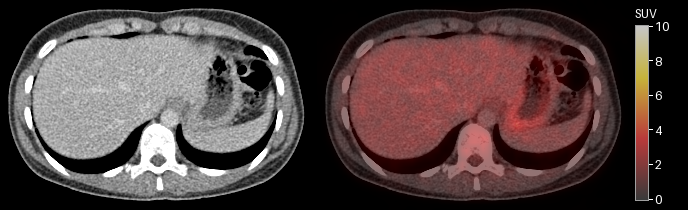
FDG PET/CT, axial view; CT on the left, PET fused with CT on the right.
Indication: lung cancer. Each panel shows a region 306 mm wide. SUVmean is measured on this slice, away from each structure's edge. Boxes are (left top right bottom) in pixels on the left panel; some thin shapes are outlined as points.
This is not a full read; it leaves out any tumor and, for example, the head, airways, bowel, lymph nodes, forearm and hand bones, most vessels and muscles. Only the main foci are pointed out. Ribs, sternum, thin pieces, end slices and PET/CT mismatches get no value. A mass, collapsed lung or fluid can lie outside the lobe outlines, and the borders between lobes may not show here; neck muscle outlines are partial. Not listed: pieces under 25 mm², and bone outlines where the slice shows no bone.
Lower chest and upper abdomen.
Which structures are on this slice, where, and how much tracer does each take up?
Liver, (33 35 214 157), mean SUV 1.9. The lower lobe of the left lung is at outline 274,121 263,148 250,162 233,168 198,165 187,159 178,145 179,126 183,139 195,149 214,153 239,152 257,143, mean SUV 0.6. Lower lobe of the right lung: outline 143,124 131,156 120,165 102,172 73,171 58,162 41,142 61,157 91,160 116,150. Middle lobe of the right lung at (121 33 133 37). Upper lobe of the left lung at (246 46 265 57). The spleen is at (186 110 270 151) and (267 95 271 103), mean SUV 1.6. Stomach with its contents, (181 55 242 131), mean SUV 1.9. Aorta (161 109 179 126): mean SUV 1.4. The IVC is at (137 106 148 119). Left paraspinal muscles (164 173 214 191): mean SUV 0.9. The right paraspinal muscles are at (112 173 156 191), mean SUV 0.8. The vertebrae (parts of two levels) are at (130 124 186 177) and (157 178 162 188), mean SUV 2.2. Right ribs at (40 41 54 57) and (26 76 32 92) and (26 109 31 128) and (46 153 68 174) and (104 165 129 176). The left ribs are at (264 47 277 63) and (277 78 283 94) and (275 112 280 129) and (249 150 265 169) and (200 167 222 174).